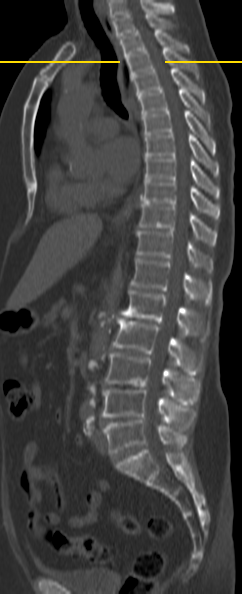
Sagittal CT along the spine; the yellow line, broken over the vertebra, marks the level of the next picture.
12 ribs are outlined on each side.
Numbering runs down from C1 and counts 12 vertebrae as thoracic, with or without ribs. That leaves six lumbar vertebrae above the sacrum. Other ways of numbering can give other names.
The line crosses the T4 vertebral body.
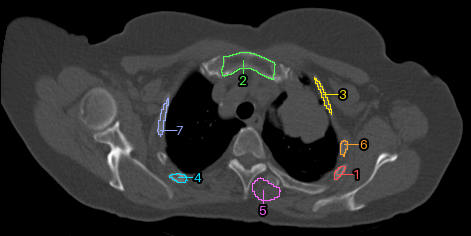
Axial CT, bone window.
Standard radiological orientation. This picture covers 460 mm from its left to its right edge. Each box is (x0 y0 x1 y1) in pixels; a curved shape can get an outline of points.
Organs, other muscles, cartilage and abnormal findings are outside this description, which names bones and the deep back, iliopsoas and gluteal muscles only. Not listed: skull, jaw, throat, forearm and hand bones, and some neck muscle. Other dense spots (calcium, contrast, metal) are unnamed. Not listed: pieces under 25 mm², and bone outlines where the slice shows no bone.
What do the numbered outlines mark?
1: left rib 4
2: sternum
3: left rib 2
4: right rib 4
5: left paraspinal muscles
6: left rib 3
7: right rib 2
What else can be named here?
T4: (234 127 263 157) and outline 232,160 236,160 244,169 261,164 265,166 265,169 251,180 247,193 244,193 243,181 237,172 229,166
Part of T5: (268 175 277 185)
Left rib 1: (274 65 292 81)
Left rib 5: outline 268,163 294,180 325,188 317,193 308,193 286,186
Right rib 1: (200 56 222 74)
Right rib 3: (158 152 166 163)
Right humerus: (79 87 117 132)
Left scapula: outline 382,151 397,156 381,165 357,192 355,199 364,206 351,209 344,201 334,200 314,209 315,202 329,191 341,194 362,184
Right scapula: outline 116,121 138,151 133,155 140,164 129,157 119,161 118,174 123,189 109,182 106,157 110,147 93,136
Right paraspinal muscles: (209 174 240 196)